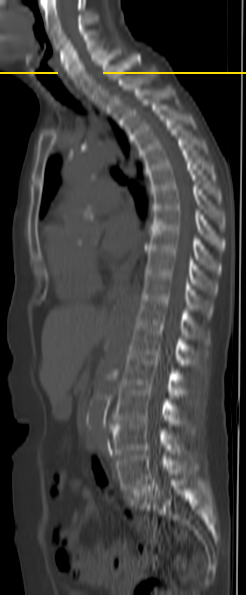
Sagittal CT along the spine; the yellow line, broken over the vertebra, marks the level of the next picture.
The line runs through the body of C6.
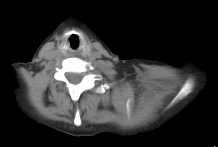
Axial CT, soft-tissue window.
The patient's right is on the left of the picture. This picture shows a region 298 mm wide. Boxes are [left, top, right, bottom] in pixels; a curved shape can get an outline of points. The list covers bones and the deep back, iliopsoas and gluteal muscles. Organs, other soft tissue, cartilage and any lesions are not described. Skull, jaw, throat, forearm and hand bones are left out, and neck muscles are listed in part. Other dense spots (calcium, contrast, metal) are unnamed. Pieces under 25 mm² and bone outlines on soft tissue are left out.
Part of C5 at [67, 58, 78, 62]. C6 vertebra: [55, 60, 93, 80]. Part of C7 at [66, 75, 101, 100]. Part of T1: [74, 111, 80, 125] and [96, 85, 104, 92]. The left deep back muscles are at [81, 93, 99, 117]. The right deep back muscles are at [51, 85, 70, 112].